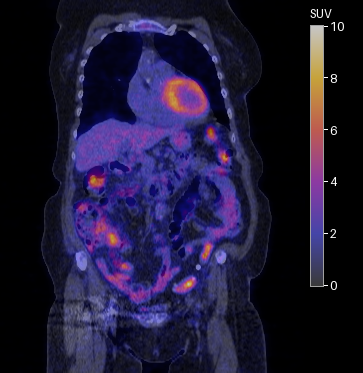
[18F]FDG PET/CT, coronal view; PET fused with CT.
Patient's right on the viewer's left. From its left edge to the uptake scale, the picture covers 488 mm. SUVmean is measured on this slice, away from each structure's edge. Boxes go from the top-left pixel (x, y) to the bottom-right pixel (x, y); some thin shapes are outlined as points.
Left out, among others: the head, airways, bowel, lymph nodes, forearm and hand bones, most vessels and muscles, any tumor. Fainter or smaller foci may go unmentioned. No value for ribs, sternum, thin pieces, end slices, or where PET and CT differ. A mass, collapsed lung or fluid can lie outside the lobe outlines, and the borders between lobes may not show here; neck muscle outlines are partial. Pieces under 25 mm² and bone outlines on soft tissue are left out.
The plane lies in the middle of the trunk.
| Structure | Location | Uptake |
|---|---|---|
| urinary bladder | (152, 307) to (165, 308) | - |
| liver | (76, 120) to (178, 171) | SUVmean 2.7 |
| left lower lobe | (224, 124) to (228, 126) | - |
| right lower lobe | (76, 99) to (134, 136) | SUVmean 0.8, well below the liver |
| right middle lobe | (82, 67) to (132, 106) | SUVmean 0.6, well below the liver |
| left upper lobe | outline (178, 32) (187, 32) (189, 36) (193, 37) (213, 62) (228, 123) (221, 123) (216, 119) (211, 103) (200, 84) (166, 61) (157, 50) (155, 46) (156, 34) (175, 36) | SUVmean 0.6, well below the liver |
| right upper lobe | (85, 32) to (140, 72) | SUVmean 0.5, well below the liver |
| pancreas | (139, 161) to (154, 179) and (167, 150) to (175, 160) | SUVmean 1.9, below the liver |
| stomach | (169, 131) to (190, 151) | SUVmean 3.1, similar to the liver |
| myocardium | outline (174, 77) (192, 79) (203, 90) (208, 103) (208, 111) (206, 117) (198, 123) (180, 123) (167, 111) (160, 88) (164, 82) | SUVmean 4.9, above the liver |
| right atrium | (127, 73) to (154, 119) | SUVmean 1.9, below the liver |
| left ventricle | (172, 82) to (203, 117) | SUVmean 4.2, above the liver |
| right ventricle | (151, 88) to (179, 123) | SUVmean 2.0, below the liver |
| aorta | (138, 51) to (155, 83) and (155, 201) to (165, 215) | SUVmean 1.6, below the liver |
| left external iliac or femoral artery | (195, 302) to (199, 306) | - |
| right external iliac or femoral artery | (106, 294) to (114, 316) | - |
| inferior vena cava | (138, 120) to (148, 125) | - |
| portal and splenic vein | (141, 156) to (154, 162) and (122, 146) to (127, 151) and (164, 154) to (168, 156) | - |
| junction of the right ventricular outflow tract and the main pulmonary artery | (155, 60) to (173, 81) | SUVmean 1.9, below the liver |
| left iliopsoas | (205, 262) to (220, 301) | SUVmean 1.0 |
| right iliopsoas | (87, 268) to (105, 303) | SUVmean 1.0 |
| left ilium | (216, 249) to (225, 263) | - |
| left pubic bone near the pubic tubercle | (155, 313) to (166, 323) | - |
| right ilium | (76, 249) to (86, 269) | SUVmean 2.0 |
| right pubic bone near the pubic tubercle | (138, 313) to (152, 323) | - |
| sternum | (133, 19) to (166, 33) | - |
| right ribs | (115, 24) to (120, 31) and (101, 34) to (105, 38) and (86, 47) to (91, 53) and (80, 60) to (86, 65) and (79, 75) to (83, 81) and (78, 90) to (82, 96) and (76, 107) to (80, 115) and (73, 129) to (75, 138) and (72, 152) to (74, 156) | - |
| left ribs | (189, 30) to (195, 36) and (204, 45) to (207, 50) and (212, 56) to (215, 63) and (218, 71) to (221, 78) and (221, 88) to (225, 96) and (227, 109) to (231, 117) and (232, 135) to (234, 141) | - |
There is a focus of increased uptake in the lower chest or upper abdomen, left of the midline (peak SUV 7.9 in this picture), at (207, 127) to (214, 140).
There is also increased uptake at (106, 232) to (118, 245), (94, 217) to (107, 235), (176, 279) to (194, 291), (106, 274) to (127, 288) and (202, 244) to (210, 258) (brightest of these: peak SUV 9.5 in this picture), outside the named organs. Uptake is also increased at (88, 174) to (103, 186) (peak SUV 8.1 in this picture).